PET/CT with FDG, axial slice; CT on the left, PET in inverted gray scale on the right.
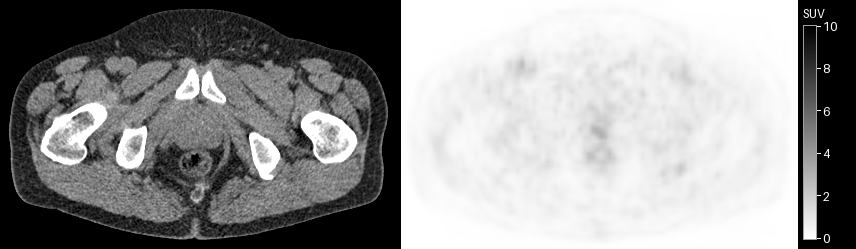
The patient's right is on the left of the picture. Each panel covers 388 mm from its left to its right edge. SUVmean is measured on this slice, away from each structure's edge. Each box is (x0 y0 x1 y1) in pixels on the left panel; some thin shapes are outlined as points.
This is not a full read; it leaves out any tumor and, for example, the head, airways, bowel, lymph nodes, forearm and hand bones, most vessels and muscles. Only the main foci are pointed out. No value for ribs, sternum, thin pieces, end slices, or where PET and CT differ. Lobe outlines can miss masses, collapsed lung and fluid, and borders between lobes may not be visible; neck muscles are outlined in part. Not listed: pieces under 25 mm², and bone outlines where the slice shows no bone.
Pelvis.
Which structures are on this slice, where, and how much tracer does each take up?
The right femoral artery is at (107 57 120 70). The right femoral vein is at (119 57 134 71). The left gluteus maximus is at (213 162 357 222), SUVmean 0.6. Right gluteus maximus, (42 165 178 221), SUVmean 0.5. The left iliopsoas is at (296 86 318 110), SUVmean 0.9. Right iliopsoas (79 69 107 94): SUVmean 0.9. Left ischium, (248 132 280 179), SUVmean 1.0. Left pubic body, (202 71 224 105), SUVmean 0.9. The right ischium is at (116 126 146 168), SUVmean 0.9. Right pubic body (176 69 198 99): SUVmean 0.9. Coccyx or lowest sacrum: (195 196 200 201). Left femur, (301 111 357 163), SUVmean 0.4. Right femur (41 101 109 164): SUVmean 0.4.